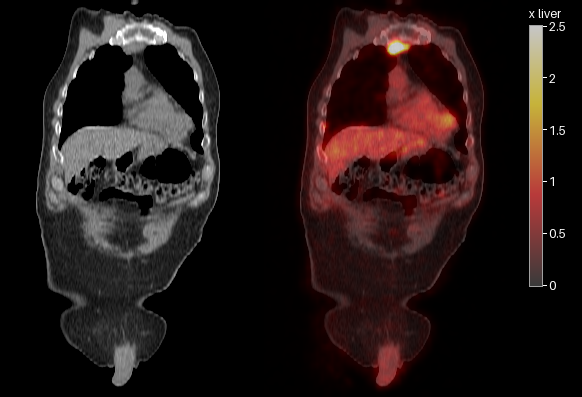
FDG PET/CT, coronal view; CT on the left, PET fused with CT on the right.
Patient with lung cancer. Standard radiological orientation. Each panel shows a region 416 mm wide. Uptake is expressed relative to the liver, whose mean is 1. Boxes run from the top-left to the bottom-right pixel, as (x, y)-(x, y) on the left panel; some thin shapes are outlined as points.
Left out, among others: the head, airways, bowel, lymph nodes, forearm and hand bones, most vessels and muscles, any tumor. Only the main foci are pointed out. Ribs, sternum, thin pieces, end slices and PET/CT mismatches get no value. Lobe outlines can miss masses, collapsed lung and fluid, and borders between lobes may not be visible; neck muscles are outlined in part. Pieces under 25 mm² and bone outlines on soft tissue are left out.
The plane lies in the front part of the trunk.
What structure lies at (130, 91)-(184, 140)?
Right ventricle, about 0.8 x liver.
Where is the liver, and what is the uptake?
At (62, 125)-(155, 180); here 0.9 times the whole liver's mean.
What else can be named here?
Stomach with its contents: (112, 138)-(166, 171); about 0.6 x liver
Sternum: (119, 25)-(156, 43)
Heart muscle: (177, 113)-(190, 130)
Middle lobe of the right lung: (63, 78)-(120, 127); about 0.2 x liver
Right ribs: (89, 50)-(93, 58) and (73, 69)-(77, 77) and (62, 88)-(66, 96) and (58, 106)-(61, 115) and (56, 125)-(60, 133) and (53, 147)-(62, 162)
Upper lobe of the left lung: outline (164, 44) (173, 47) (181, 62) (189, 66) (192, 72) (192, 80) (195, 81) (198, 88) (197, 99) (202, 109) (200, 122) (202, 131) (200, 146) (202, 152) (200, 149) (194, 149) (193, 144) (190, 143) (192, 134) (195, 134) (198, 130) (193, 116) (189, 115) (185, 106) (181, 105) (176, 96) (166, 90) (160, 78) (147, 65) (147, 47) (163, 47); about 0.2 x liver
Aorta: (126, 69)-(141, 93)
Upper lobe of the right lung: (77, 47)-(132, 87); about 0.2 x liver
Left ribs: (179, 53)-(183, 58) and (193, 72)-(196, 80) and (199, 91)-(203, 102) and (202, 116)-(206, 124) and (202, 138)-(208, 146)
Lower lobe of the right lung: (60, 122)-(74, 143)
There is a focus of increased uptake in the chest, near the midline, next to the sternum and the upper lobe of the right lung (peak above the display maximum of 2.5 x liver), at (124, 41)-(145, 55).